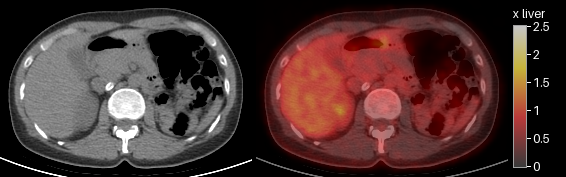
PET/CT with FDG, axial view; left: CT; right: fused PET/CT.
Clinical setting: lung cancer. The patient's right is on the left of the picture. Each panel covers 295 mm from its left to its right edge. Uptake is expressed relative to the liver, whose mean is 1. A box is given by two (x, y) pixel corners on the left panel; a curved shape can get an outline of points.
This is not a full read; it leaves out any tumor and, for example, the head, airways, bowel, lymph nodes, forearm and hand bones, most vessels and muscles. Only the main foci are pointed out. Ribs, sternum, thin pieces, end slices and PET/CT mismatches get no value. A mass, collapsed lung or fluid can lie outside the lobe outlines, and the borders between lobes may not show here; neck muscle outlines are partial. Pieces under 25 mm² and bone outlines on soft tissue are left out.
Abdomen.
The gallbladder is at (67, 48)-(86, 74), mean uptake 0.7 times the liver's. The right kidney is at (80, 99)-(96, 125). Liver (25, 33)-(89, 138) and (111, 29)-(143, 41): mean uptake on this slice 1.0 times the whole liver's mean. The pancreas is at (98, 48)-(153, 70), mean uptake 0.7 times the liver's. Spleen: outline (219, 97) (221, 105) (218, 113) (205, 128) (199, 130) (199, 124) (216, 98). Stomach (120, 39)-(151, 57): mean uptake 0.8 times the liver's. Aorta at (128, 74)-(142, 87). Inferior vena cava (96, 70)-(119, 86): mean uptake 0.8 times the liver's. The left deep back muscles are at (129, 134)-(178, 158), mean uptake 0.3 times the liver's. Right deep back muscles, (71, 135)-(120, 157), mean uptake 0.3 times the liver's. The left psoas is at (146, 104)-(152, 125). Right psoas: (99, 103)-(106, 126). Vertebrae (parts of two levels): (109, 89)-(144, 118) and (116, 130)-(134, 152). Right ribs: (25, 57)-(31, 66) and (20, 83)-(23, 98) and (35, 124)-(45, 137). The left ribs are at (219, 55)-(226, 64) and (225, 80)-(229, 91) and (210, 116)-(219, 130).